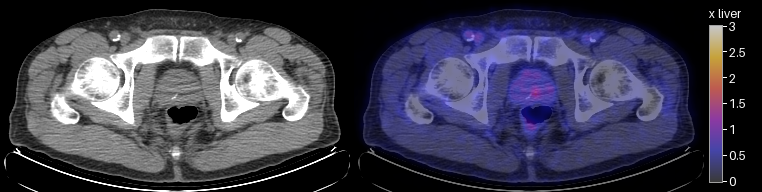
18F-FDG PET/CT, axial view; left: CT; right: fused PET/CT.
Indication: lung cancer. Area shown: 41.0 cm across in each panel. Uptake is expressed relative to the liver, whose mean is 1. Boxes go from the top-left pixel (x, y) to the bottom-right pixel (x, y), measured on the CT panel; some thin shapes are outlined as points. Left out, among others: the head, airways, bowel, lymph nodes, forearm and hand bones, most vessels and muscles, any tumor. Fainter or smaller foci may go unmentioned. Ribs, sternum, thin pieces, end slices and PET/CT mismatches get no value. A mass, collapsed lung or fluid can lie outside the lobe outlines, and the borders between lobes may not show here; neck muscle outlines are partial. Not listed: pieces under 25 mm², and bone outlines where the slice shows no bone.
The slice passes through the pelvis.
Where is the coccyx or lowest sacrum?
At (173, 149) to (179, 155).
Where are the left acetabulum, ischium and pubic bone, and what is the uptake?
Outline (182, 37) (205, 38) (220, 53) (238, 59) (240, 63) (230, 70) (228, 83) (257, 105) (229, 121) (223, 121) (220, 64) (216, 59) (198, 65) (180, 58); mean uptake 0.3 times the liver's.
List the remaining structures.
Left femur: (235, 60) to (308, 120); mean uptake 0.2 times the liver's
Right gluteus medius: (26, 83) to (52, 116); mean uptake 0.4 times the liver's
Right gluteus maximus: (32, 119) to (161, 171); mean uptake 0.3 times the liver's
Right femoral vein: (120, 34) to (129, 43)
Left gluteus maximus: (192, 118) to (319, 169); mean uptake 0.3 times the liver's
Right hip bone: outline (158, 36) (175, 38) (175, 57) (157, 62) (139, 62) (133, 69) (133, 123) (96, 106) (94, 102) (115, 94) (125, 83) (124, 71) (110, 56) (134, 51) (149, 38); mean uptake 0.4 times the liver's
Right femoral artery: (110, 31) to (119, 40)
Right femur: (70, 57) to (119, 102) and (52, 94) to (77, 123); mean uptake 0.2 times the liver's
Left femoral artery: (235, 33) to (244, 42)
Right iliopsoas: (71, 33) to (108, 52); mean uptake 0.4 times the liver's
Left iliopsoas: (243, 36) to (277, 59); mean uptake 0.3 times the liver's
Left femoral vein: (227, 35) to (235, 46)